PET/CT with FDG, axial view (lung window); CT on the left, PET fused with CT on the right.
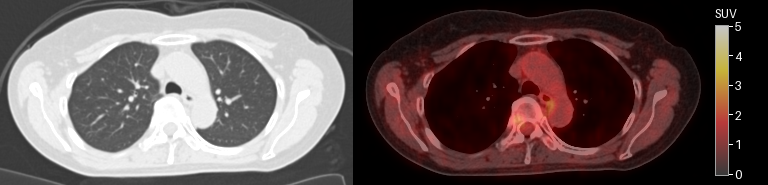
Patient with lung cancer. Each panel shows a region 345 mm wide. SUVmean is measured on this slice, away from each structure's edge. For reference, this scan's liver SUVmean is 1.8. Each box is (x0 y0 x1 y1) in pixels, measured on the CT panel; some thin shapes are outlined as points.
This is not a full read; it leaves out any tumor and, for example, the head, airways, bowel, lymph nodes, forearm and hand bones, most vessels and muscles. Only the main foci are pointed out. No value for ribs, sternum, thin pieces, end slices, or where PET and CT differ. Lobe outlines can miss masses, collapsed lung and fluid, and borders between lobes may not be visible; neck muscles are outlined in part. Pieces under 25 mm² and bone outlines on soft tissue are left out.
Chest.
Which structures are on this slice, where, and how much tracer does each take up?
Anatomy and uptake:
Left lower lobe: (199 129 250 147)
Right lower lobe: (92 131 145 151)
Left upper lobe: (192 40 276 139); SUVmean 0.4, well below the liver
Right upper lobe: (67 41 162 145); SUVmean 0.4, well below the liver
Aorta: (167 54 216 127); SUVmean 1.3, below the liver
Left deep back muscles: (175 145 205 162); SUVmean 0.6
Right deep back muscles: (135 146 166 164); SUVmean 0.7
Left scapula: outline 304,90 308,90 309,93 299,102 293,123 274,144 274,154 264,158 278,135 291,122 295,112 297,95
Right scapula: outline 33,82 37,83 41,89 43,109 48,119 67,144 69,150 66,149 52,130 43,114 39,98 30,90 30,85
Sternum: (154 34 194 44)
Vertebrae (parts of two levels): (162 97 184 119) and outline 159,100 163,102 161,107 164,113 177,122 165,122 161,127 161,132 166,136 164,141 155,142 148,149 142,150 142,143 156,129 155,105 and (173 125 198 149) and (167 143 175 162)
Right ribs: (100 43 116 56) and (66 72 76 87) and (60 97 66 116) and (69 129 83 148)
Left ribs: (238 41 260 59) and (277 80 283 97) and (264 114 276 134) and outline 189,120 196,133 207,143 219,148 239,150 223,154 203,149 185,127